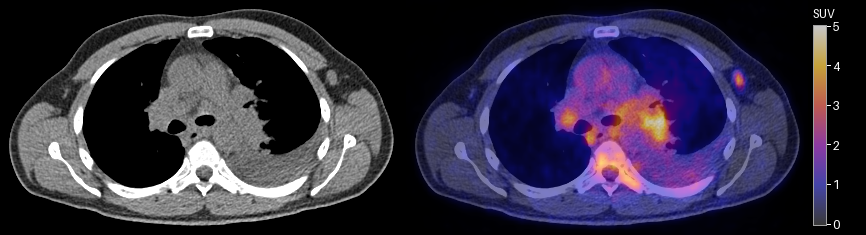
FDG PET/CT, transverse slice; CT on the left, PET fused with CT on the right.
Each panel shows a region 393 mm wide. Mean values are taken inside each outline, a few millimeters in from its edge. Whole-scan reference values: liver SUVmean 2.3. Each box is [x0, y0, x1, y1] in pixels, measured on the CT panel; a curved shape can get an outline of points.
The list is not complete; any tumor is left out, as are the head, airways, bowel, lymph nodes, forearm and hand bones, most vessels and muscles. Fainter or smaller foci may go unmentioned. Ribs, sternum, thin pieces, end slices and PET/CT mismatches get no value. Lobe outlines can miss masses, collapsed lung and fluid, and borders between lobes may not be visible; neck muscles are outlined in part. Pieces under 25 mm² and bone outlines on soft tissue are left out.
Chest.
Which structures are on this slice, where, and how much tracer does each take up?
| Structure | Location | Uptake |
|---|---|---|
| right lower lobe | [95, 133, 183, 187] | SUVmean 0.6, well below the liver |
| left upper lobe | [204, 37, 319, 143] | SUVmean 1.0, below the liver |
| right upper lobe | [83, 40, 176, 158] | SUVmean 0.5, well below the liver |
| aorta | [169, 59, 200, 90] and [212, 120, 242, 152] | SUVmean 1.8, below the liver |
| pulmonary artery | [200, 62, 245, 124] and [157, 96, 196, 123] | SUVmean 2.0, similar to the liver |
| left deep back muscles | [207, 188, 243, 210] | SUVmean 1.0 |
| right deep back muscles | [164, 187, 200, 209] | SUVmean 0.9 |
| left scapula | outline 348,134 354,138 355,143 345,150 340,165 331,178 312,194 312,190 320,185 336,167 343,150 344,137 | - |
| right scapula | outline 53,142 57,143 62,158 75,174 85,184 96,189 99,192 98,195 80,184 63,161 51,156 48,149 | - |
| sternum | [188, 26, 212, 37] | - |
| vertebrae (parts of two levels) | [190, 142, 209, 161] and outline 212,147 217,153 215,167 218,174 235,188 235,192 228,191 218,181 210,181 215,170 206,163 194,168 197,181 190,181 177,192 173,192 173,187 192,172 193,164 215,160 and [196, 185, 211, 194] | - |
| right ribs | [90, 60, 113, 83] and [75, 108, 82, 133] and [80, 150, 93, 169] and outline 185,160 188,172 170,188 159,192 126,196 109,186 154,187 171,178 | - |
| left ribs | [284, 50, 307, 72] and [320, 99, 328, 121] and [318, 139, 328, 158] and outline 224,162 235,177 255,188 279,188 298,179 303,181 296,189 278,196 241,192 220,172 220,165 | - |
Focal uptake in the chest, left of the midline, next to the left upper lobe and the aorta, at [238, 107, 260, 141]: peak SUV 4.9 in this picture. There is a focus of increased uptake in the chest, right of the midline, next to the right lower lobe (peak SUV 4.0 in this picture), at [181, 130, 187, 142]. Focal uptake in the chest, near the midline, next to the aorta and the pulmonary artery, at [206, 108, 220, 136]: peak SUV 3.7 in this picture.